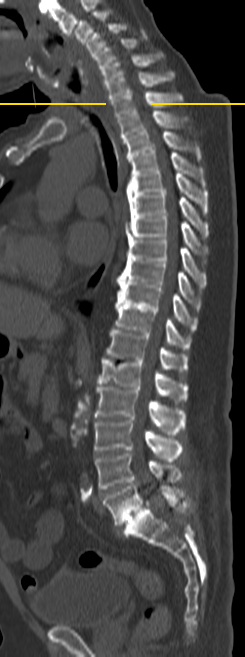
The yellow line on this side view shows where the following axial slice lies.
The line crosses the T1 vertebral body.
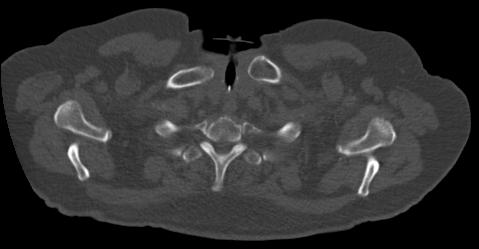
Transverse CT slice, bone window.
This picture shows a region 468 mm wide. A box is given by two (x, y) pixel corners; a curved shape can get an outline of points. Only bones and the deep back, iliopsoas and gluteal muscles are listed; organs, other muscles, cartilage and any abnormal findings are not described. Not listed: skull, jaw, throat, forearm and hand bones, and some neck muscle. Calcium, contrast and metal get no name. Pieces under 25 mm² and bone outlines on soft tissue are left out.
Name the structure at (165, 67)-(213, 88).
Right clavicle.
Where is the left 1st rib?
At (275, 123)-(299, 142).
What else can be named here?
Left clavicle: (248, 56)-(285, 82)
Right 2nd rib: (172, 146)-(184, 154)
Right 1st rib: (155, 121)-(180, 136)
Right scapula: outline (68, 99) (81, 106) (89, 122) (110, 131) (105, 142) (84, 139) (80, 143) (79, 158) (89, 172) (83, 180) (77, 176) (67, 156) (73, 136) (54, 121) (57, 107)
Left scapula: outline (377, 116) (392, 124) (396, 137) (390, 145) (375, 152) (378, 171) (369, 184) (368, 193) (360, 195) (358, 188) (366, 160) (361, 155) (345, 156) (338, 145) (362, 136) (369, 122)
Left deep back muscles: (228, 160)-(259, 189)
Part of T2: (183, 146)-(200, 160) and (244, 150)-(260, 163)
Left 2nd rib: (262, 151)-(269, 158)
T1 vertebra: outline (221, 117) (230, 118) (232, 121) (234, 121) (240, 127) (240, 139) (237, 142) (241, 144) (245, 144) (247, 146) (247, 148) (243, 149) (236, 157) (234, 157) (228, 163) (228, 165) (225, 167) (225, 171) (223, 172) (222, 186) (220, 187) (220, 189) (214, 189) (212, 188) (212, 186) (214, 185) (215, 182) (215, 163) (214, 160) (201, 148) (200, 143) (205, 141) (206, 144) (208, 144) (209, 146) (213, 147) (214, 151) (217, 154) (220, 155) (228, 154) (231, 151) (232, 147) (236, 146) (238, 143) (236, 140) (234, 140) (233, 142) (231, 140) (227, 139) (212, 140) (209, 139) (206, 136) (206, 130) (209, 128) (209, 126) (212, 123) (214, 123) (218, 118)
Right deep back muscles: (181, 158)-(213, 185)